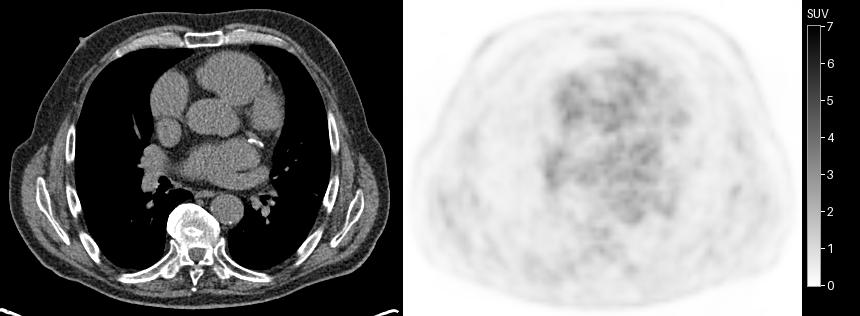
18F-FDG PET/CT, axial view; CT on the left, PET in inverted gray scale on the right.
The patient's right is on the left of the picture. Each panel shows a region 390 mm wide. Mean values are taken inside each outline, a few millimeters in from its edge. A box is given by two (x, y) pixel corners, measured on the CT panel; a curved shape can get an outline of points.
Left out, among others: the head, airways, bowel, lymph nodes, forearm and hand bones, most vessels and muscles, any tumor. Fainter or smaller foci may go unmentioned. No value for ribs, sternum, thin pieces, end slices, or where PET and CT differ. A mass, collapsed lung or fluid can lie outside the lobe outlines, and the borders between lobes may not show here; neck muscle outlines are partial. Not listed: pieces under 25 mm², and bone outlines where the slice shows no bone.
Chest.
The left lower lobe is at (229, 185)-(322, 269), SUVmean about 0.7. Right lower lobe (80, 182)-(191, 269): SUVmean about 0.7. The right middle lobe is at outline (177, 50) (191, 52) (163, 70) (148, 91) (153, 129) (139, 157) (142, 170) (139, 183) (94, 192) (80, 167) (84, 147) (98, 131) (113, 130) (123, 124) (132, 80) (141, 68) (151, 60) (165, 59), SUVmean about 0.6. The left upper lobe is at (252, 47)-(330, 195), SUVmean about 0.6. Right upper lobe, outline (143, 50) (176, 50) (165, 58) (146, 62) (133, 77) (122, 124) (113, 129) (98, 130) (89, 137) (80, 153) (79, 167) (93, 192) (80, 196) (75, 164) (77, 128) (90, 87) (110, 63), SUVmean about 0.5. Myocardium (243, 87)-(285, 133): SUVmean about 1.4. Left atrium, (187, 139)-(254, 181), SUVmean about 2.1. Right atrium (149, 71)-(188, 126): SUVmean about 2.2. The right ventricle is at (195, 53)-(263, 106), SUVmean about 1.8. Aorta (186, 99)-(230, 133) and (211, 194)-(243, 224): SUVmean about 2.2. The pulmonary artery is at (147, 168)-(162, 179). Left deep back muscles, (200, 273)-(243, 290), SUVmean about 0.6. Right deep back muscles (152, 273)-(188, 292): SUVmean about 0.7. The left scapula is at outline (358, 193) (363, 200) (361, 213) (333, 246) (331, 242) (343, 229) (349, 206), SUVmean about 0.9. Right scapula, outline (40, 179) (49, 197) (52, 216) (65, 233) (68, 242) (62, 239) (39, 208) (36, 195), SUVmean about 1.1. Sternum at (184, 31)-(224, 46). The vertebrae (parts of two levels) are at (186, 205)-(205, 213) and (167, 205)-(185, 238) and (204, 213)-(217, 226) and outline (192, 242) (210, 245) (213, 263) (200, 263) (206, 255) (206, 247) (187, 247) (186, 255) (193, 263) (180, 264) (173, 276) (164, 276) (166, 270) (180, 260) (183, 244) and (215, 267)-(228, 278) and (191, 268)-(203, 283). The right ribs are at (66, 127)-(74, 163) and (67, 187)-(80, 216) and (81, 234)-(99, 263) and outline (172, 242) (177, 254) (154, 278) (136, 282) (121, 280) (126, 274) (143, 271) (158, 263) (170, 251). The left ribs are at (329, 113)-(337, 153) and (323, 177)-(337, 212) and outline (317, 231) (320, 233) (319, 240) (311, 252) (299, 264) (295, 264) (300, 258) (298, 250) (301, 245) and outline (221, 242) (225, 254) (233, 262) (247, 270) (262, 273) (268, 280) (246, 280) (232, 274) (214, 253).